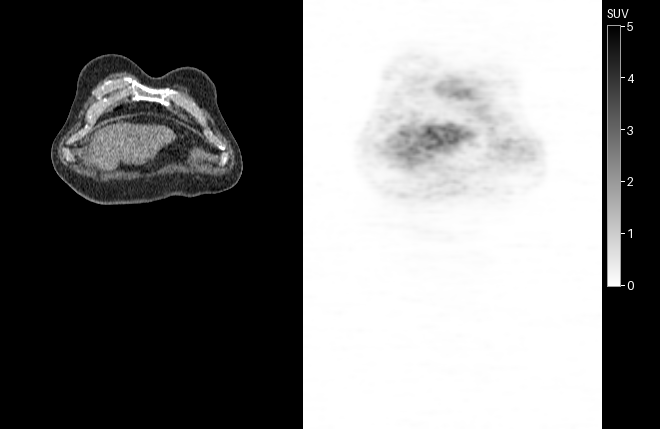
PET/CT with FDG, coronal slice; CT on the left, PET in inverted gray scale on the right.
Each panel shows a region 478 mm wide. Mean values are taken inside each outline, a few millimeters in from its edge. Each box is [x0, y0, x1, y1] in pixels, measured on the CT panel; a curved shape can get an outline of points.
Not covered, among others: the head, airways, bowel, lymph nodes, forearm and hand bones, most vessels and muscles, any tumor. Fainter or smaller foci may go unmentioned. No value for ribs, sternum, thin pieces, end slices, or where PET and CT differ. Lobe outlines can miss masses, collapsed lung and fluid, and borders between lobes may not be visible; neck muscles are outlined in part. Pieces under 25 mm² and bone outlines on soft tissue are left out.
The plane lies in the front part of the trunk.
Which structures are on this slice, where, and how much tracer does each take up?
Anatomy and uptake:
- Liver: [89, 124, 174, 169]; SUVmean about 2.0
- Sternum: [132, 81, 167, 102]